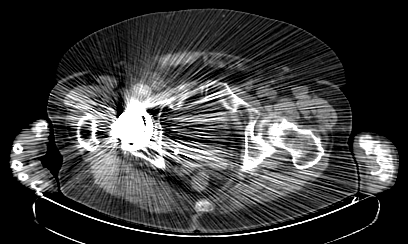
Transverse CT slice, soft-tissue window.
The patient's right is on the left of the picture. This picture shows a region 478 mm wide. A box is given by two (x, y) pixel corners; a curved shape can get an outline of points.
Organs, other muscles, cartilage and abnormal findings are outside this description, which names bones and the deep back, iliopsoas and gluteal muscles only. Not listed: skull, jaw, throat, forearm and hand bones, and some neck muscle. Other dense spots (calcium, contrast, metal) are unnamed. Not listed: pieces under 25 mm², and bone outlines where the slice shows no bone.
Pelvis.
| Structure | Location |
|---|---|
| left acetabulum and ischium | (241, 122)-(274, 171) |
| left pubic bone | (212, 84)-(245, 110) |
| right hip bone | outline (180, 85) (185, 85) (192, 91) (177, 106) (171, 108) (158, 105) (148, 111) (161, 131) (163, 167) (157, 167) (123, 150) (121, 146) (124, 143) (131, 144) (146, 129) (143, 116) (127, 112) (126, 105) (131, 98) (143, 90) (155, 96) (170, 92) |
| coccyx or lowest sacrum | (196, 201)-(209, 210) |
| left femur | (259, 118)-(323, 169) |
| right femur | (109, 110)-(144, 142) and (78, 120)-(99, 151) |
| left gluteus maximus | (224, 172)-(311, 210) |
| right gluteus maximus | (87, 156)-(177, 212) |
| left iliopsoas | (275, 99)-(299, 121) |